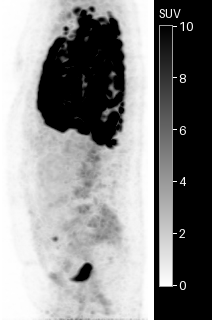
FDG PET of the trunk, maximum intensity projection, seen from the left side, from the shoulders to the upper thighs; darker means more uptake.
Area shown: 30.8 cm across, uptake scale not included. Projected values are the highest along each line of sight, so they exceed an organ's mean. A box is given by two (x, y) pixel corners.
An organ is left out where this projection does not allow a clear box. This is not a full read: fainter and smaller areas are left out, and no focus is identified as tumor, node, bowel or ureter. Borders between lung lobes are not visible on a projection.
Organs that stand out:
- Urinary bladder: (60, 260)-(95, 288); peak above SUV 10, the top of the scale
- Kidney region: (74, 133)-(109, 195); peak SUV 6.0 in this picture
An area of increased uptake lies at the levels from the chest down to the abdomen, covering (35, 5)-(126, 149); peak above SUV 10, the top of the scale.
Further increased uptake at (51, 235)-(57, 242) (peak SUV 6.7 in this picture) lies outside the named organs, though on this projection it may overlap them.